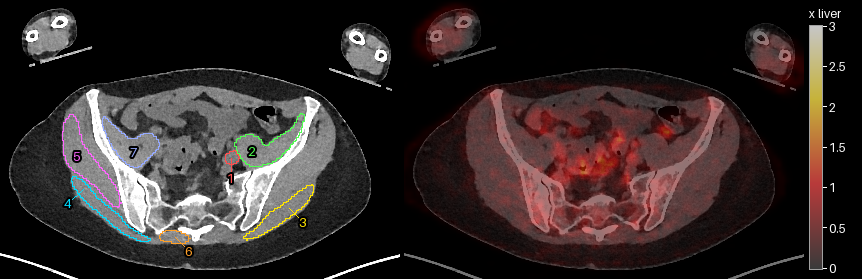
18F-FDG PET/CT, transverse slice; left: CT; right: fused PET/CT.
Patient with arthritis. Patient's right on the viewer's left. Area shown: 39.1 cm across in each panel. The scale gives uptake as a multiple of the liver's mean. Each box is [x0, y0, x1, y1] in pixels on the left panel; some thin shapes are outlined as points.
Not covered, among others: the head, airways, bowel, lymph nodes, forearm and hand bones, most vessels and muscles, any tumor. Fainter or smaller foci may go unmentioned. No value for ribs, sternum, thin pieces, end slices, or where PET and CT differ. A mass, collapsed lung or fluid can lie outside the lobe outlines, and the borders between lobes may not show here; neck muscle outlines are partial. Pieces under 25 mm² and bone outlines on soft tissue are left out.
The slice passes through the pelvis.
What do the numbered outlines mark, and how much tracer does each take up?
1: left iliac vein
2: left iliopsoas, mean uptake 0.3 times the liver's
3: left gluteus maximus, mean uptake 0.3 times the liver's
4: right gluteus maximus, mean uptake 0.3 times the liver's
5: right gluteus medius, mean uptake 0.3 times the liver's
6: right deep back muscles
7: right iliopsoas, mean uptake 0.3 times the liver's
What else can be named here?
Left iliac artery: [231, 140, 235, 149]
Right iliac vein: [154, 148, 164, 157]
Left deep back muscles: [205, 227, 230, 243]
Left gluteus medius: outline 322,122 330,125 333,136 332,149 324,166 291,187 275,206 266,207 269,194 283,171 310,149; mean uptake 0.2 times the liver's
Left gluteus minimus: [293, 136, 313, 161]
Right gluteus minimus: outline 83,104 87,107 91,138 107,159 110,169 106,169 83,143 79,126 79,110; mean uptake 0.3 times the liver's
Left ilium: outline 305,98 315,99 319,107 310,122 304,146 276,174 258,221 242,230 240,224 246,212 245,190 249,171 252,174 257,168 278,161 297,140 305,121; mean uptake 0.5 times the liver's
Right ilium: outline 94,88 98,90 96,106 108,144 128,167 139,174 138,183 144,191 145,204 142,232 126,220 116,170 94,138 91,108 86,98 86,93; mean uptake 0.6 times the liver's
Sacrum: [140, 173, 247, 240]; mean uptake 0.5 times the liver's